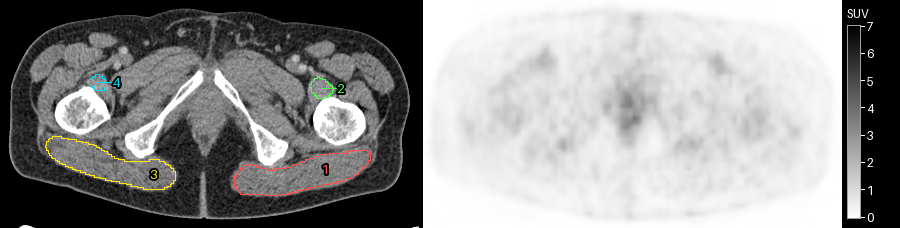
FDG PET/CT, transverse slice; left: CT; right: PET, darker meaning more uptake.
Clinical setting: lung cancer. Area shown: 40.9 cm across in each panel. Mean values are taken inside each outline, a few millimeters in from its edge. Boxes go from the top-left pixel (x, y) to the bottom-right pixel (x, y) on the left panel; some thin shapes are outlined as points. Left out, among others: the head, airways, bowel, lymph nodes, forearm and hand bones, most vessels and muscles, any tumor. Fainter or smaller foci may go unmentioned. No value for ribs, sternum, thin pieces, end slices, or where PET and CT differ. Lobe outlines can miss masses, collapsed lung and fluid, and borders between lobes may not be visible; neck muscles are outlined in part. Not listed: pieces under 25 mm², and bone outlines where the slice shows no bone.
The slice passes through the pelvis.
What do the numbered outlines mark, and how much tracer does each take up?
1: left gluteus maximus, mean SUV 0.7
2: left iliopsoas muscle, mean SUV 0.8
3: right gluteus maximus, mean SUV 0.6
4: right iliopsoas muscle
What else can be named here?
Left ischium and pubis: outline (216, 68) (235, 88) (251, 120) (287, 144) (278, 160) (271, 164) (259, 160) (256, 139) (249, 125) (214, 81); mean SUV 1.4
Right ischium and pubis: outline (197, 71) (202, 73) (201, 83) (168, 111) (156, 133) (153, 150) (144, 157) (137, 157) (126, 146) (126, 134) (155, 121) (180, 87); mean SUV 1.4
Left femur: (313, 97) to (364, 145); mean SUV 1.2
Right femur: (55, 87) to (110, 134); mean SUV 1.1